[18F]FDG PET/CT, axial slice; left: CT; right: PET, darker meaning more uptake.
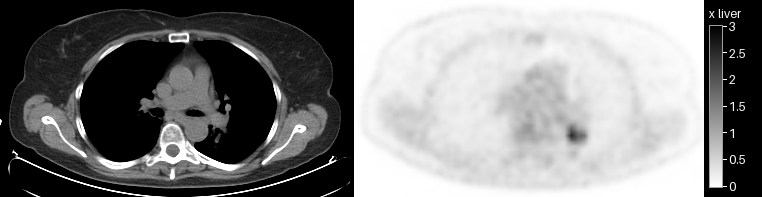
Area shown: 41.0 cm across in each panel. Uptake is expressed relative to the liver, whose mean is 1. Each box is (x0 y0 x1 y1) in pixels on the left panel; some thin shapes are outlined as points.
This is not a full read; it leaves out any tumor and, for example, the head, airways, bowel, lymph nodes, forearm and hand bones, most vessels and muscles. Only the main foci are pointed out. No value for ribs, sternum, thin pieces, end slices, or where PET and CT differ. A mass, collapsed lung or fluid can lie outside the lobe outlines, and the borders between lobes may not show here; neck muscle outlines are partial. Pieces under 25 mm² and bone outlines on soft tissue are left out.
Thoracic level.
| Structure | Location | Uptake |
|---|---|---|
| lower lobe of the left lung | (217 137 257 163) and (195 141 215 159) | - |
| lower lobe of the right lung | (88 118 155 161) | about 0.3 x liver |
| upper lobe of the left lung | (194 41 275 145) | about 0.2 x liver |
| upper lobe of the right lung | (80 41 183 136) | about 0.2 x liver |
| aorta | (168 65 192 90) and (185 118 207 141) | about 0.8 x liver |
| pulmonary artery | outline 199,67 207,71 207,93 221,116 218,122 210,121 195,104 177,109 156,104 186,90 | about 0.8 x liver |
| left paraspinal muscles | (176 161 201 174) | about 0.5 x liver |
| right paraspinal muscles | (144 162 168 175) | - |
| left scapula | (263 124 305 163) | - |
| right scapula | (42 116 85 156) | - |
| sternum | (169 33 188 42) | - |
| vertebrae (parts of two levels) | (146 124 198 165) and (170 169 174 178) | about 1.0 x liver |
| right ribs | (99 45 120 60) and (76 84 82 98) and (76 119 85 139) and outline 145,155 150,156 144,161 122,168 111,168 99,160 101,158 120,163 139,160 | - |
| left ribs | (236 45 258 61) and (273 85 280 101) and (266 121 277 143) and outline 187,142 195,150 210,159 225,165 238,166 233,169 223,169 205,163 187,150 | - |
There is a focus of increased uptake in the chest, left of the midline (up to 2.5 x liver), at (213 126 231 141).